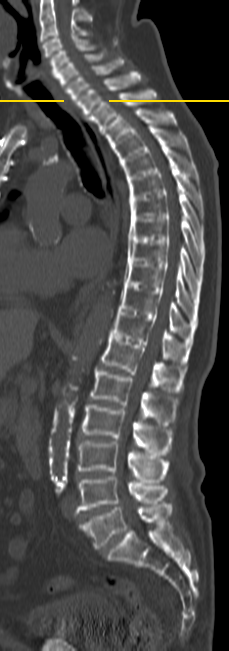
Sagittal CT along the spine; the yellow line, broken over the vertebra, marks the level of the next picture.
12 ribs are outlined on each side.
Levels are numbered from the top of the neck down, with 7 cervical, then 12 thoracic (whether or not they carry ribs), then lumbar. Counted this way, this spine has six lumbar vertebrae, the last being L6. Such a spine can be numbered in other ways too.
The line crosses the T1 vertebral body.
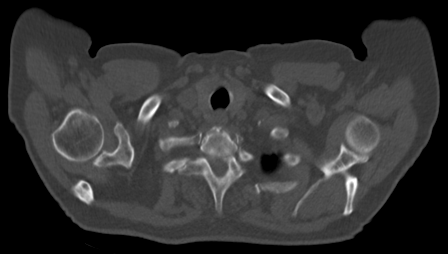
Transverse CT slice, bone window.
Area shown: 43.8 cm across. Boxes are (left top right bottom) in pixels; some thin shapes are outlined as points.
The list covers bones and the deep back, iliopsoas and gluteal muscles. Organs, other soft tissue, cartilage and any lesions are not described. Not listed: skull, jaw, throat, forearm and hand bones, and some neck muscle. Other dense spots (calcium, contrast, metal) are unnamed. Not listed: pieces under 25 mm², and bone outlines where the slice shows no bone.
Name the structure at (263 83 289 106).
Left clavicle.
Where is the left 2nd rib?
At (284 154 298 166) and (237 147 251 161).
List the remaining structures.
Part of T3: (248 185 258 191)
Part of T2: outline 228,156 235,158 246,171 224,190 221,211 217,212 213,192 204,176 182,175 177,170 187,162 204,158 210,171 221,178 228,169 225,160
Right scapula: (88 124 133 168) and (73 180 93 204)
Left 3rd rib: (255 182 295 192)
Right deep back muscles: (181 177 211 212)
Right 1st rib: (159 134 201 149)
Right clavicle: (138 93 162 123)
Left deep back muscles: (226 182 257 215)
Right humerus: (52 108 104 162)
Left 1st rib: (270 128 288 138)
Right 2nd rib: (162 157 192 172)
Left scapula: outline 343,141 357,153 369,156 350,170 357,180 357,188 352,210 347,215 343,214 346,192 340,176 319,183 304,197 324,176 319,165 336,156
T1 vertebra: (200 132 236 155)
Left humerus: (344 116 379 155)